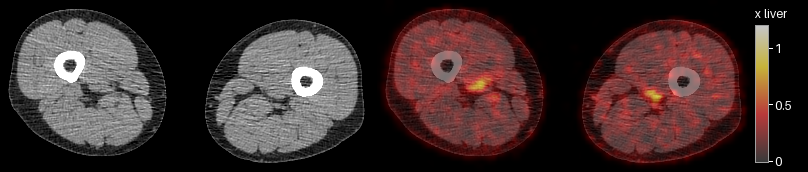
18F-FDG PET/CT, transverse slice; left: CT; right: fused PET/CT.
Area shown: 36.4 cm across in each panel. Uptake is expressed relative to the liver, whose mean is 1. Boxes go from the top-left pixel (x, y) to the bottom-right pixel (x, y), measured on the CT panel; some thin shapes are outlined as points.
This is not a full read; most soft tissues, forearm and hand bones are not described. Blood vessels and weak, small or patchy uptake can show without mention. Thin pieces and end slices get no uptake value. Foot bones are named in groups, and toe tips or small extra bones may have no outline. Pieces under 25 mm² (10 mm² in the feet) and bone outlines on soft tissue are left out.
Thighs.
[{"structure": "left femur", "location": "(291, 66) to (323, 96)", "uptake": "mean uptake 0.1 times the liver's"}, {"structure": "right femur", "location": "(54, 50) to (84, 82)", "uptake": "mean uptake 0.1 times the liver's"}]